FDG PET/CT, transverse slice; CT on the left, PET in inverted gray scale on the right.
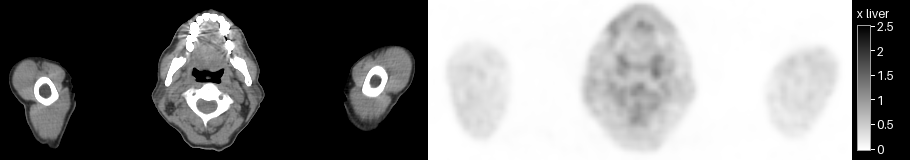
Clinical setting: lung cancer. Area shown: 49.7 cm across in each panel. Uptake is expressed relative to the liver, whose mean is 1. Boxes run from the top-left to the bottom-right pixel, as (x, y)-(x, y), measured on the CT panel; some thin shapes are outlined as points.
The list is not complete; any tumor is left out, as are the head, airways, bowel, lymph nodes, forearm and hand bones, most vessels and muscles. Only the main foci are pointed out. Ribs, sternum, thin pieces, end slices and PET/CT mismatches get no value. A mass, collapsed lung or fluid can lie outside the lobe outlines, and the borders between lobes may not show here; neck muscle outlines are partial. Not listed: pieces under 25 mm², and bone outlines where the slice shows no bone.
Level of the upper cervical spine.
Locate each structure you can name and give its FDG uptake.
Outlined structures:
Left humerus: (362, 66)-(386, 96); mean uptake 0.3 times the liver's
Right humerus: (34, 77)-(57, 105); mean uptake 0.4 times the liver's
Cervical vertebra: (184, 84)-(231, 124); mean uptake 1.0 times the liver's